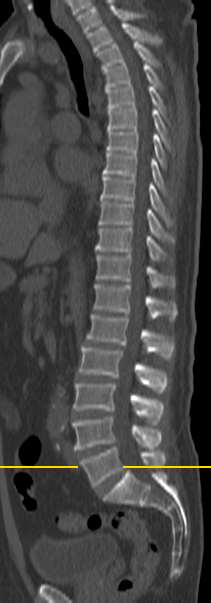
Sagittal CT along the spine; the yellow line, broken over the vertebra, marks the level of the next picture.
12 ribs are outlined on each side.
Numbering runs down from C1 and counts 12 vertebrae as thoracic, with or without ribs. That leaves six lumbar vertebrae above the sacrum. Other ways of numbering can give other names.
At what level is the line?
The slice is at L6.
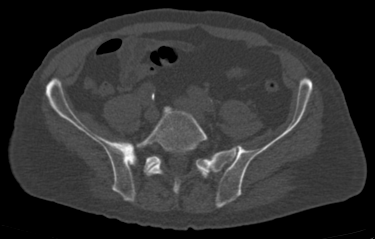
Axial CT, bone window.
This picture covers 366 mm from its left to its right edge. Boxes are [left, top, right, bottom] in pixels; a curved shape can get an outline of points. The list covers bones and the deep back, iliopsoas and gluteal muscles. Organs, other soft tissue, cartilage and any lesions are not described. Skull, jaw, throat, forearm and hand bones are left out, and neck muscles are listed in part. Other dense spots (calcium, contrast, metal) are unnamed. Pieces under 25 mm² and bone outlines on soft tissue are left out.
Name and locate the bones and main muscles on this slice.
On this slice:
- L6 vertebra: [138, 107, 206, 151] and [149, 164, 160, 174] and [173, 178, 180, 191]
- Left ilium: outline 303,77 309,78 312,86 299,122 249,161 240,194 222,207 216,207 219,180 235,160 239,146 246,151 262,148 289,125
- Right ilium: outline 55,77 60,80 69,108 82,123 99,137 125,143 123,148 134,183 132,202 112,188 115,177 106,149 53,110 46,86
- Sacrum: [196, 148, 235, 173] and [124, 143, 137, 165]
- Left deep back muscles: [183, 181, 212, 211]
- Right deep back muscles: [139, 177, 171, 210]
- Left gluteus maximus: [241, 172, 294, 207]
- Right gluteus maximus: [84, 177, 111, 199]
- Left gluteus medius: outline 315,98 320,101 322,114 319,140 312,151 263,179 249,182 247,174 252,164 296,133 306,120
- Right gluteus medius: outline 47,112 74,127 105,155 111,168 109,179 99,177 74,151 55,139 47,128
- Left psoas: [219, 101, 257, 137]
- Left iliacus: outline 293,94 294,113 288,125 257,145 244,145 247,140 274,127 286,117
- Right psoas: [104, 95, 140, 128]
- Right iliacus: outline 76,111 91,115 112,132 114,137 102,136 92,130 79,119